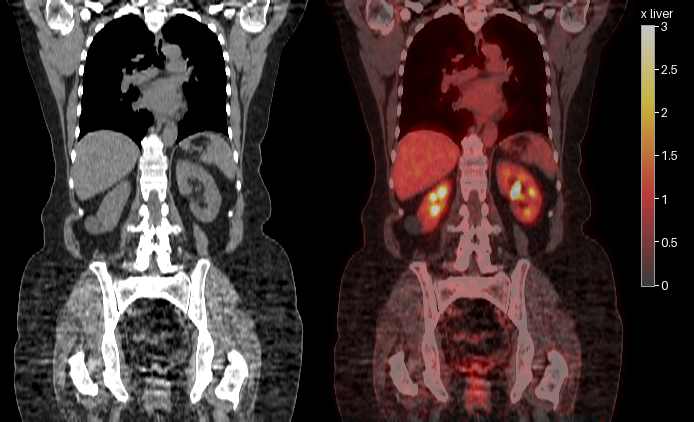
PET/CT with FDG, coronal slice; CT on the left, PET fused with CT on the right.
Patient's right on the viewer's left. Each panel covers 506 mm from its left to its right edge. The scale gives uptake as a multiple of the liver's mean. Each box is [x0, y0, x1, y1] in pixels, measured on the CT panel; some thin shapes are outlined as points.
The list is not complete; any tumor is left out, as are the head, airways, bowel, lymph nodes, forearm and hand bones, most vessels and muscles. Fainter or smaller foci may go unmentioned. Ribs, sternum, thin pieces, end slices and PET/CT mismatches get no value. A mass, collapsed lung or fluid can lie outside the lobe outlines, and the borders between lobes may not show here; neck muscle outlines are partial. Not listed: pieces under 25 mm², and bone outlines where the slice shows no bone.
The plane lies in the middle of the trunk.
Anatomy and uptake:
- Left kidney: [176, 159, 220, 221]; mean uptake 1.2 times the liver's
- Right kidney: [87, 181, 130, 233]; mean uptake 1.7 times the liver's
- Liver: [74, 131, 138, 199]; here 1.1 times the whole liver's mean
- Left lower lobe: [176, 94, 227, 143]; mean uptake 0.2 times the liver's
- Right lower lobe: [78, 88, 151, 146]; mean uptake 0.3 times the liver's
- Right middle lobe: [91, 81, 119, 90]
- Left upper lobe: [162, 13, 225, 99]; mean uptake 0.2 times the liver's
- Right upper lobe: [83, 13, 152, 87]; mean uptake 0.2 times the liver's
- Spleen: [179, 131, 234, 180]; mean uptake 0.6 times the liver's
- Left atrium: [144, 81, 178, 112]; mean uptake 0.8 times the liver's
- Aorta: [163, 122, 177, 146] and [164, 44, 181, 55]; mean uptake 0.7 times the liver's
- Pulmonary artery: [126, 69, 156, 83] and [168, 63, 182, 74]
- Left gluteus maximus: [241, 319, 256, 358]
- Right gluteus maximus: [57, 319, 72, 365]; mean uptake 0.3 times the liver's
- Left gluteus medius: [207, 269, 242, 349]; mean uptake 0.2 times the liver's
- Right gluteus medius: [67, 269, 99, 333]; mean uptake 0.3 times the liver's
- Left psoas: [172, 209, 178, 221]
- Right psoas: [134, 197, 138, 208]
- Left hip bone: [188, 259, 213, 402]; mean uptake 0.4 times the liver's
- Right ilium and ischium: outline 91,263 105,263 113,288 116,312 119,313 113,328 113,340 116,344 119,359 119,377 127,394 125,402 114,396 103,377 103,372 106,368 101,349 105,333 103,294 97,275 89,268; mean uptake 0.4 times the liver's
- Sacrum: [114, 272, 190, 312]; mean uptake 0.5 times the liver's
- Left clavicle: [210, 6, 221, 15]
- Right clavicle: [85, 0, 102, 12]
- Left femur: [216, 350, 247, 408]; mean uptake 0.2 times the liver's
- Right femur: [70, 353, 97, 396]; mean uptake 0.3 times the liver's
- Left humerus: [240, 0, 269, 30]; mean uptake 0.2 times the liver's
- Right humerus: [46, 0, 72, 30]; mean uptake 0.2 times the liver's
- Left scapula: [225, 9, 233, 18]
- Right scapula: [61, 19, 73, 33] and [81, 6, 89, 18]
- Vertebrae (parts of 11 levels): [140, 0, 143, 2] and [164, 0, 173, 2] and [132, 0, 142, 5] and [144, 6, 165, 24] and [148, 25, 160, 30] and [143, 134, 160, 143] and [141, 144, 165, 162] and [140, 166, 166, 180] and [141, 184, 165, 199] and [161, 203, 168, 215] and [139, 206, 148, 218] and outline 142,219 146,219 147,231 151,230 152,225 154,228 149,246 145,243 143,230 128,230 128,225 134,225 135,228 136,225 141,224 and [156, 219, 180, 243] and [138, 234, 171, 258] and [177, 247, 181, 252] and [123, 250, 147, 271] and [158, 253, 182, 271]; mean uptake 0.6 times the liver's
- Right ribs: [114, 3, 138, 18] and [95, 25, 102, 30] and [87, 38, 91, 46] and [81, 50, 86, 58] and [79, 66, 83, 74] and [78, 84, 82, 96] and [77, 103, 80, 115] and [76, 128, 78, 137] and [71, 150, 74, 162] and [70, 178, 72, 187] and [78, 209, 82, 215]
- Left ribs: outline 174,6 176,6 177,9 190,9 191,13 196,13 196,15 199,16 199,21 196,21 195,18 191,18 190,15 185,15 184,12 173,12 172,15 169,15 169,9 173,9 and [208, 25, 215, 30] and [218, 34, 223, 43] and [224, 53, 228, 62] and [226, 69, 229, 74] and [227, 84, 230, 96] and [226, 103, 229, 115] and [228, 128, 231, 140] and [234, 150, 237, 162] and [237, 181, 239, 190]
Increased uptake in or close to the left kidney lies at [190, 181, 201, 199] and [210, 188, 213, 193]; highest among them: peak over 3 x liver, where the scale ends. Increased uptake in or close to the right kidney lies at [109, 188, 126, 199] and [111, 206, 119, 215]; highest among them: peak over 3 x liver, where the scale ends.